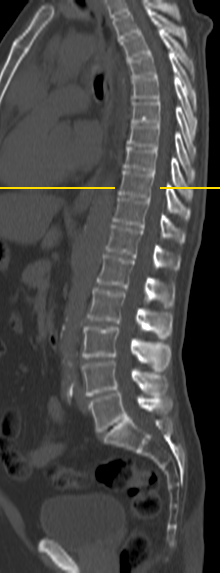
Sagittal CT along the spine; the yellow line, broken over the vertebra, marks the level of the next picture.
The line crosses the T10 vertebral body.
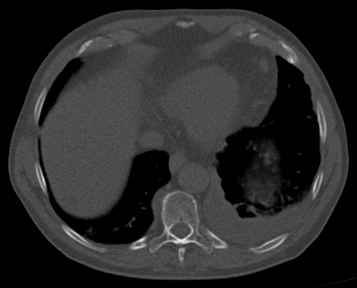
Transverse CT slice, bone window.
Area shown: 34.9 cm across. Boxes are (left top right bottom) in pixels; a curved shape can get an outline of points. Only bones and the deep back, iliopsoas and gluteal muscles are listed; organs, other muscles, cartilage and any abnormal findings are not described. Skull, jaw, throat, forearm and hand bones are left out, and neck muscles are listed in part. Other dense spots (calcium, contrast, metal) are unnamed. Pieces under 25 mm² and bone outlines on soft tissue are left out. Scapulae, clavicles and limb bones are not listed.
Part of T9 at (178 248 185 261). T10: (149 191 213 253). The left rib 6 is at (278 43 299 65). Left rib 7 at (317 103 325 142). Left rib 8: (312 172 322 199). Left rib 9: (249 234 287 253). The left rib 10 is at (206 231 228 248). Right rib 6: (75 48 83 56). Right rib 7 at (35 89 45 122). The right rib 8 is at (35 163 46 194). The right rib 9 is at (63 225 105 251). Right rib 10: (128 237 145 249). Left paraspinal muscles at (185 248 238 268). Right paraspinal muscles: (127 248 176 268).